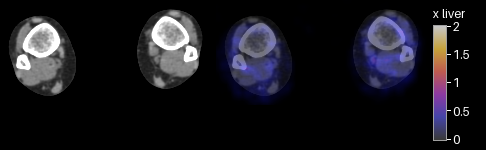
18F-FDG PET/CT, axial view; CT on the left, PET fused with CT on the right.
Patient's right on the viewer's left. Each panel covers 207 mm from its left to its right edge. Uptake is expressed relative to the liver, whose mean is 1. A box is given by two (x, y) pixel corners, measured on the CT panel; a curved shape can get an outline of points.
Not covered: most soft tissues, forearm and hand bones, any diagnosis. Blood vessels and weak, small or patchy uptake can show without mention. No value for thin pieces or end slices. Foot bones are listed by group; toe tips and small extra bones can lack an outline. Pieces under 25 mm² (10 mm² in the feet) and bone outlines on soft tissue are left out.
The slice passes through the lower legs.
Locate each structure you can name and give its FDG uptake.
Structures:
Left fibula: (184, 46)-(196, 61)
Right fibula: (17, 54)-(29, 69)
Left tibia: (152, 16)-(188, 50); about 0.1 x liver
Right tibia: (23, 23)-(59, 57); about 0.1 x liver